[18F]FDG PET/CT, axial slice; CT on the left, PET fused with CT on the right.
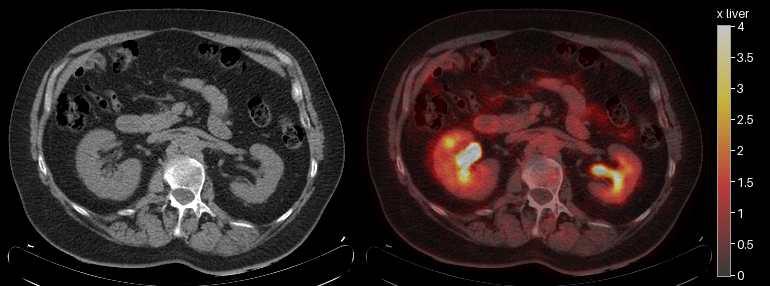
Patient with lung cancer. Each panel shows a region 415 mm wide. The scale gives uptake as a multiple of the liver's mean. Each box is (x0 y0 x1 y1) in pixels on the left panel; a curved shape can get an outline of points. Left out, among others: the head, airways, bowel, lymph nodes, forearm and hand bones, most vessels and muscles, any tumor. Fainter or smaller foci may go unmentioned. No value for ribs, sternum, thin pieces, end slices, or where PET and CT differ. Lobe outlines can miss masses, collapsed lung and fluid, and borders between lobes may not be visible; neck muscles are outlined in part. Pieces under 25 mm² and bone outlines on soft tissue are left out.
The slice passes through the abdomen.
| Structure | Location | Uptake |
|---|---|---|
| left kidney | (230 144 283 202) | about 1.5 x liver |
| right kidney | (76 130 141 199) | about 1.6 x liver |
| pancreas | (143 108 178 130) | about 0.7 x liver |
| aorta | (179 134 201 153) | about 0.9 x liver |
| IVC | (148 133 163 142) | - |
| left paraspinal muscles | (185 218 253 252) | about 0.5 x liver |
| right paraspinal muscles | (112 209 173 244) | about 0.4 x liver |
| right psoas muscle | (150 172 162 192) | - |
| vertebra | outline 187,159 202,166 204,179 199,198 213,215 203,211 197,217 192,207 185,207 176,231 179,209 171,204 168,197 171,196 184,206 191,203 195,195 187,188 172,188 164,175 167,170 | about 0.8 x liver |
| right ribs | (39 156 45 173) and (72 203 87 215) and (119 210 133 214) | - |
| left ribs | (302 116 309 126) and (311 160 316 176) and (277 209 291 221) and (232 223 245 226) | - |
On PET there is increased uptake at (233 164 272 193), in or next to the left kidney (peak above the display maximum of 4 x liver). On PET there is increased uptake at (85 136 100 148) and (96 142 123 184), in or next to the right kidney (highest among them: peak above the display maximum of 4 x liver).